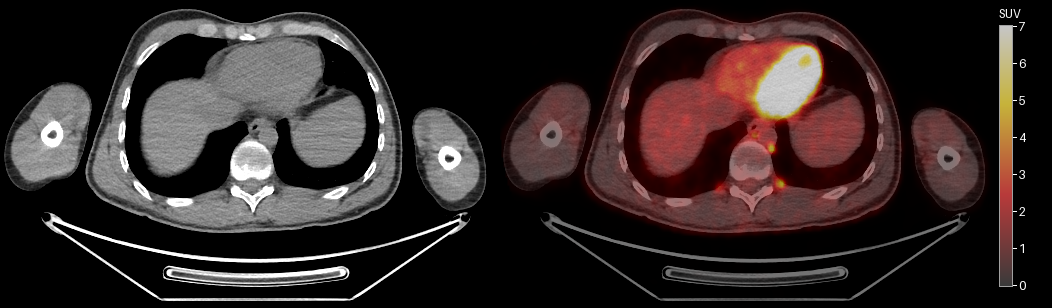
PET/CT with FDG, transverse slice; CT on the left, PET fused with CT on the right.
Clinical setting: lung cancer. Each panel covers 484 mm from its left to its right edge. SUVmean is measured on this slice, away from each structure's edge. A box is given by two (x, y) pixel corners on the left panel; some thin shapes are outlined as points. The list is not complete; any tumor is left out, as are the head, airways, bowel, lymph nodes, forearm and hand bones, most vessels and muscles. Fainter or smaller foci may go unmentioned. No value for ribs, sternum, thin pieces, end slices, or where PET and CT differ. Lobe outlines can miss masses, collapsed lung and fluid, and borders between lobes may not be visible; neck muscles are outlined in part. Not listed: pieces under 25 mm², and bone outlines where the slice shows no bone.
Lower chest and upper abdomen.
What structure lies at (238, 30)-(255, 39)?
Sternum.
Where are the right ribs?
At (136, 45)-(155, 65) and (122, 89)-(129, 109) and (119, 124)-(124, 142) and (120, 153)-(127, 171) and (135, 183)-(150, 199) and (168, 199)-(192, 206).
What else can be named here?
Spleen: (292, 96)-(364, 164); mean SUV 1.4
Left humerus: (438, 146)-(460, 169); mean SUV 0.3
Lower lobe of the left lung: outline (355, 78) (368, 79) (377, 115) (376, 149) (364, 174) (328, 188) (284, 181) (274, 163) (278, 121) (287, 125) (291, 151) (309, 169) (336, 169) (347, 164) (365, 144) (369, 124) (365, 102) (354, 89) (338, 83); mean SUV 0.6
Lower lobe of the right lung: outline (144, 84) (156, 84) (140, 104) (136, 148) (143, 169) (154, 178) (173, 179) (191, 172) (203, 157) (214, 133) (237, 122) (245, 124) (247, 134) (231, 150) (227, 175) (216, 188) (187, 197) (172, 197) (146, 188) (134, 174) (124, 144) (126, 113) (132, 89); mean SUV 0.6
Liver: (141, 79)-(239, 174); mean SUV 1.7
Upper lobe of the left lung: (321, 39)-(367, 83); mean SUV 0.3
Right ventricle: (225, 40)-(304, 98); mean SUV 3.4
IVC: (206, 101)-(237, 128); mean SUV 1.4
Left ribs: (338, 39)-(347, 49) and (369, 75)-(378, 92) and (377, 106)-(383, 123) and (378, 135)-(383, 150) and (363, 164)-(374, 181) and (323, 189)-(346, 198)
Right humerus: (41, 121)-(62, 146); mean SUV 0.3
Middle lobe of the right lung: (132, 35)-(225, 88); mean SUV 0.3
Left ventricle: (292, 52)-(317, 83); mean SUV 6.2
Right paraspinal muscles: (191, 197)-(247, 221); mean SUV 0.7
Left paraspinal muscles: (257, 193)-(322, 221); mean SUV 0.7
Vertebra: (231, 163)-(269, 180) and outline (267, 188) (273, 190) (261, 198) (253, 209) (244, 199) (233, 195) (231, 192) (236, 189) (254, 195)
Aorta: (258, 127)-(277, 146); mean SUV 1.5
Heart muscle: (270, 46)-(322, 107); peak above the display maximum of SUV 7
Focal uptake in the chest, left of the midline, next to the lower lobe of the left lung and the aorta, at (269, 145)-(276, 152): SUV up to 5.7 here. A focus of increased uptake lies in the chest, left of the midline, next to the lower lobe of the left lung, at (276, 178)-(286, 188); SUV up to 5.2 here.